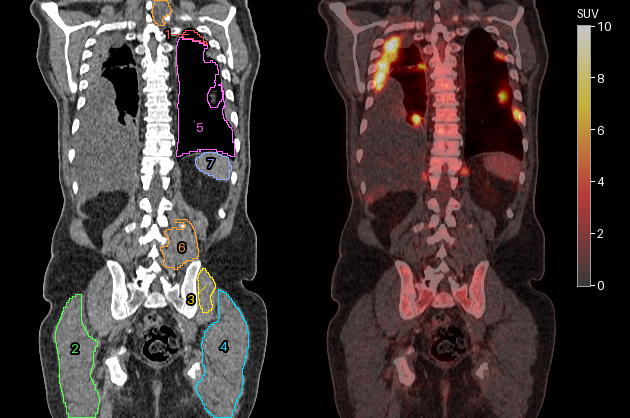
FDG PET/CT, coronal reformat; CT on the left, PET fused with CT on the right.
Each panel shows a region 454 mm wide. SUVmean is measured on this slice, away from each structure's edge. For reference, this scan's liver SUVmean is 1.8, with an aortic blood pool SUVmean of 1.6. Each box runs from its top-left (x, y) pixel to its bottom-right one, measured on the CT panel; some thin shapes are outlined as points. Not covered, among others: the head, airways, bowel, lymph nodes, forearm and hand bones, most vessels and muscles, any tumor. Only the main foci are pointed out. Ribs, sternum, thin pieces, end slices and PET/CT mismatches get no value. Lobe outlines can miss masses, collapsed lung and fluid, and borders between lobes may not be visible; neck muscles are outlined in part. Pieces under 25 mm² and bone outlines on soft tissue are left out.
The plane lies in the back part of the trunk.
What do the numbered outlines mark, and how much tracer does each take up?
1: left upper lobe
2: right gluteus maximus, SUVmean about 0.5
3: left gluteus medius, SUVmean about 0.5
4: left gluteus maximus, SUVmean about 0.5
5: left lower lobe, SUVmean about 0.5, well below the liver
6: left deep back muscles, SUVmean about 0.7
7: spleen, SUVmean about 1.8, similar to the liver
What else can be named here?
Right deep back muscles: (119, 236) to (147, 269) and (124, 0) to (144, 29); SUVmean about 0.7
Right gluteus medius: (86, 266) to (112, 321); SUVmean about 0.5
Left ilium: (181, 261) to (200, 318); SUVmean about 2.4
Left ischium: (188, 362) to (199, 378)
Right ilium: (107, 261) to (126, 318); SUVmean about 2.4
Right ischium: (106, 356) to (126, 385); SUVmean about 1.5
Right hip bone: (117, 347) to (123, 353)
Sacrum: (125, 274) to (184, 314); SUVmean about 2.4
Left scapula: outline (231, 7) (234, 7) (234, 14) (228, 22) (226, 30) (231, 52) (232, 63) (230, 66) (227, 63) (228, 41) (224, 28) (217, 21) (207, 20) (206, 18) (200, 20) (199, 17) (211, 17) (212, 19) (224, 21)
Right scapula: outline (49, 2) (55, 4) (58, 16) (69, 26) (76, 26) (83, 22) (98, 22) (96, 25) (87, 23) (72, 31) (68, 36) (66, 55) (70, 76) (76, 82) (75, 91) (71, 91) (69, 87) (65, 59) (65, 34) (41, 6) (41, 4) (48, 4); SUVmean about 0.8
Vertebrae (parts of 17 levels): (146, 2) to (151, 8) and (146, 15) to (151, 21) and (164, 17) to (168, 21) and (129, 21) to (135, 29) and (143, 24) to (157, 33) and (155, 32) to (166, 40) and (137, 34) to (148, 42) and (157, 45) to (163, 61) and (144, 47) to (151, 61) and (144, 62) to (165, 76) and (144, 77) to (167, 91) and (145, 92) to (168, 106) and (145, 107) to (170, 121) and (145, 124) to (173, 138) and (143, 141) to (170, 155) and (141, 157) to (170, 173) and (141, 174) to (151, 188) and (162, 176) to (168, 188) and (157, 197) to (171, 226) and (140, 199) to (149, 211) and (141, 216) to (146, 226) and (162, 216) to (167, 226) and (148, 217) to (149, 224) and (126, 223) to (135, 231) and (143, 225) to (164, 243) and (139, 236) to (140, 243) and (148, 246) to (157, 258) and (140, 261) to (159, 275); SUVmean about 3.0
Right ribs: (96, 22) to (126, 33) and (126, 34) to (134, 38) and (85, 39) to (93, 46) and (136, 45) to (142, 53) and (82, 51) to (90, 59) and (141, 58) to (145, 66) and (80, 64) to (87, 74) and (80, 81) to (86, 89) and (77, 97) to (83, 110) and (72, 120) to (78, 134) and (68, 148) to (73, 162) and (72, 182) to (76, 192)
Left ribs: (180, 15) to (190, 20) and (197, 26) to (210, 35) and (168, 28) to (178, 35) and (210, 39) to (218, 48) and (163, 43) to (171, 53) and (218, 54) to (225, 63) and (163, 56) to (167, 66) and (222, 69) to (229, 81) and (165, 73) to (167, 78) and (226, 90) to (232, 100) and (232, 112) to (236, 126) and (235, 139) to (238, 151) and (232, 172) to (235, 183) and (219, 210) to (224, 216)
Increased uptake in the chest, right of the midline covers (83, 34) to (114, 93) (peak over SUV 10, where the scale ends). Focal uptake in the chest, right of the midline, at (119, 112) to (135, 126): peak SUV 9.8 in this picture. There is a focus of increased uptake in the chest, left of the midline, next to the left lower lobe and a left rib (peak SUV 8.8 in this picture), at (223, 107) to (232, 123). A focus of increased uptake lies in the left lung field, in or next to the left lower lobe, at (208, 84) to (221, 104); peak SUV 8.2 in this picture. A focus of increased uptake lies in the chest, right of the midline, at (119, 60) to (140, 70); peak SUV 7.2 in this picture. A focus of increased uptake lies in the chest, left of the midline, next to the left lower lobe and a left rib, at (207, 52) to (217, 61); peak SUV 5.5 in this picture.
Further areas of uptake in the abdomen or pelvis: (173, 169) to (178, 173); peak SUV 5.0 in this picture.